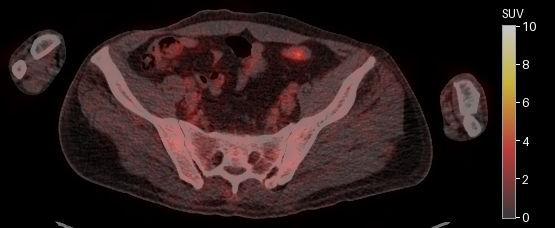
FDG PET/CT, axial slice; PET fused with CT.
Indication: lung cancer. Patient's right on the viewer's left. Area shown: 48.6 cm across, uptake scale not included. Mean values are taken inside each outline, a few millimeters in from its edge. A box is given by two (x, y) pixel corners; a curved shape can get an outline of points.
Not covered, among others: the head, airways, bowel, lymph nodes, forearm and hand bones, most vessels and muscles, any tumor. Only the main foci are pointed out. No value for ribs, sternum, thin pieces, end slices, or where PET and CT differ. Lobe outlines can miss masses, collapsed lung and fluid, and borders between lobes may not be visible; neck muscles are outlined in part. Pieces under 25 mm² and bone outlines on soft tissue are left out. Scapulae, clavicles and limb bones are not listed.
The slice passes through the pelvis.
The left iliac artery is at (289, 82)-(297, 92). Right iliac artery: (186, 81)-(194, 87). The left iliac vein is at (281, 92)-(294, 112). Right iliac vein at (185, 90)-(197, 106). The left paraspinal muscles are at (241, 181)-(265, 201), mean SUV 0.8. Right paraspinal muscles (203, 178)-(230, 200): mean SUV 1.0. Left gluteus maximus, outline (374, 145) (384, 145) (387, 149) (384, 163) (379, 168) (314, 189) (287, 203) (280, 200) (281, 193) (289, 185) (308, 173) (339, 164), mean SUV 0.5. Right gluteus maximus outline (117, 144) (125, 145) (141, 158) (168, 170) (185, 185) (188, 194) (171, 194) (150, 178) (124, 166) (115, 152): mean SUV 0.6. The left gluteus medius is at outline (388, 82) (396, 85) (401, 96) (396, 131) (336, 157) (309, 163) (312, 155) (335, 133) (371, 111), mean SUV 0.7. The right gluteus medius is at outline (84, 90) (97, 93) (120, 115) (153, 135) (167, 153) (167, 158) (158, 160) (92, 126) (81, 111) (80, 98), mean SUV 0.8. The left gluteus minimus is at outline (372, 72) (381, 72) (385, 83) (370, 106) (351, 123) (328, 131) (329, 124) (349, 111) (357, 100) (358, 85), mean SUV 0.8. The right gluteus minimus is at outline (95, 75) (99, 76) (108, 91) (139, 116) (143, 123) (115, 109) (98, 91). Left iliopsoas muscle (292, 55)-(362, 115): mean SUV 0.8. The right iliopsoas muscle is at (121, 65)-(185, 115), mean SUV 0.8. Left pelvic bone, outline (370, 57) (374, 57) (374, 65) (358, 81) (351, 108) (317, 133) (288, 182) (269, 188) (267, 183) (278, 174) (284, 159) (292, 127) (328, 106) (344, 81), mean SUV 1.4. The right pelvic bone is at outline (104, 46) (134, 97) (153, 114) (174, 118) (179, 124) (183, 145) (202, 180) (198, 188) (181, 179) (155, 126) (115, 97) (103, 71) (90, 60), mean SUV 1.5. Sacrum, (181, 123)-(291, 192), mean SUV 1.5.